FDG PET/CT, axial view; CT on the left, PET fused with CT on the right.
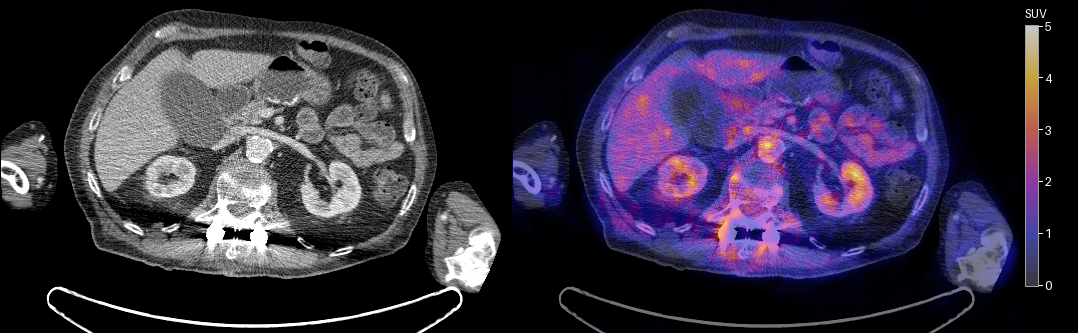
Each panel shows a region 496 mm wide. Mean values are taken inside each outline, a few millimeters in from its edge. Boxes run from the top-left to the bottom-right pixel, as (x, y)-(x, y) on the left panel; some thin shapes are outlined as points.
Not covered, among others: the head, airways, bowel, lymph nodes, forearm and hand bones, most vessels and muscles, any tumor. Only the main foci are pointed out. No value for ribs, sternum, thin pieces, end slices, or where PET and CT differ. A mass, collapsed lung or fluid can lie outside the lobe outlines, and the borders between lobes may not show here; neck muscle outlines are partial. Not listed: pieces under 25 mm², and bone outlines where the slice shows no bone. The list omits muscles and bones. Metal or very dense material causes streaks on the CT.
Abdominal level.
Gallbladder, (161, 72)-(213, 130), SUVmean 0.7. The left kidney is at (300, 162)-(360, 216), SUVmean 2.7. The right kidney is at (146, 155)-(196, 198), SUVmean 2.4. The liver is at outline (167, 49) (173, 49) (186, 58) (203, 49) (222, 49) (268, 55) (271, 61) (248, 81) (222, 88) (208, 88) (196, 77) (182, 71) (166, 76) (160, 86) (160, 104) (179, 134) (176, 144) (154, 154) (119, 187) (107, 191) (100, 181) (94, 159) (95, 140) (104, 111) (127, 82) (152, 58), SUVmean 1.8. Pancreas (237, 99)-(265, 124): SUVmean 1.6. Stomach (251, 54)-(330, 104): SUVmean 0.9. Aorta (246, 135)-(271, 161): SUVmean 2.8. The inferior vena cava is at (215, 128)-(239, 147).
Increased uptake in or close to the left kidney lies at (340, 169)-(347, 178); peak SUV 4.9 in this picture.